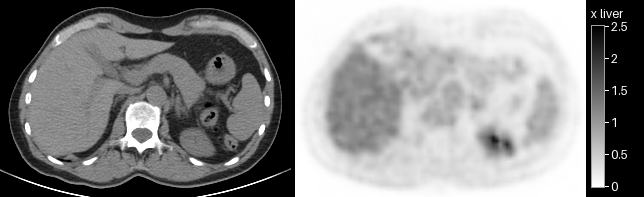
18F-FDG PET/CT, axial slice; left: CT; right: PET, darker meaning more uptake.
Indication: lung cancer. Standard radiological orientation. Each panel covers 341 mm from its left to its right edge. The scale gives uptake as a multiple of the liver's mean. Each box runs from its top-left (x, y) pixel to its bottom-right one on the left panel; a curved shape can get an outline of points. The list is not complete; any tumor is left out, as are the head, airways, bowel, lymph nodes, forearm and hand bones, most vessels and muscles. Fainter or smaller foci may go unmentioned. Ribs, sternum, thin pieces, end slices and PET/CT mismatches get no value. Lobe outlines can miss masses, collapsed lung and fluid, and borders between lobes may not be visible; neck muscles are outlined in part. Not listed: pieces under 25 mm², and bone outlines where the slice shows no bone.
Abdominal level.
| Structure | Location | Uptake |
|---|---|---|
| left adrenal gland | (175, 96) to (185, 116) | - |
| right adrenal gland | (113, 96) to (122, 106) | - |
| gallbladder | (89, 47) to (107, 68) | - |
| left kidney | (180, 129) to (213, 155) | mean uptake 1.5 times the liver's |
| liver | (30, 29) to (171, 155) | here 1.0 times the whole liver's mean |
| pancreas | (136, 53) to (201, 101) | mean uptake 0.6 times the liver's |
| spleen | (227, 73) to (262, 139) | mean uptake 0.8 times the liver's |
| stomach | (205, 55) to (235, 83) | mean uptake 0.5 times the liver's |
| aorta | (146, 85) to (166, 105) | mean uptake 0.8 times the liver's |
| inferior vena cava | (116, 84) to (134, 93) | - |
| portal and splenic vein | (123, 70) to (142, 79) | - |
| left deep back muscles | (145, 150) to (202, 179) | mean uptake 0.3 times the liver's |
| right deep back muscles | (79, 151) to (135, 178) | mean uptake 0.4 times the liver's |
| left psoas | (162, 125) to (166, 134) | - |
| right psoas | (114, 119) to (121, 133) | - |
| vertebra | (118, 102) to (163, 152) | mean uptake 0.8 times the liver's |
| right ribs | (55, 37) to (59, 44) and (29, 70) to (35, 82) and (26, 93) to (29, 103) and (25, 123) to (29, 133) and (48, 156) to (60, 164) and (83, 158) to (95, 164) | - |
| left ribs | (264, 69) to (269, 80) and (265, 96) to (269, 105) and (259, 124) to (264, 134) and (226, 158) to (238, 164) and (190, 158) to (203, 165) | - |
Increased uptake in or close to the left kidney lies at (197, 136) to (202, 142); peak uptake 2.3 times the liver's mean.